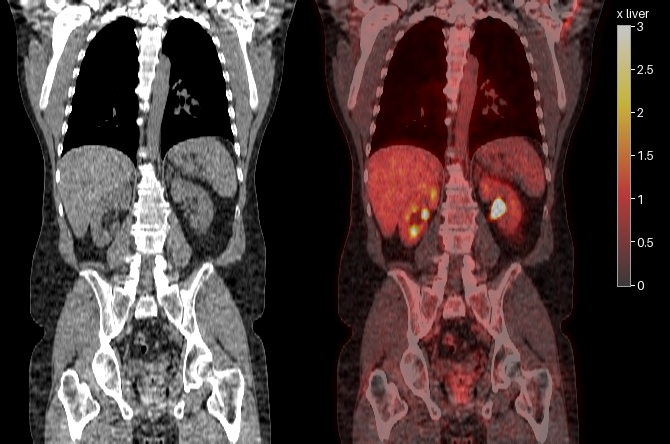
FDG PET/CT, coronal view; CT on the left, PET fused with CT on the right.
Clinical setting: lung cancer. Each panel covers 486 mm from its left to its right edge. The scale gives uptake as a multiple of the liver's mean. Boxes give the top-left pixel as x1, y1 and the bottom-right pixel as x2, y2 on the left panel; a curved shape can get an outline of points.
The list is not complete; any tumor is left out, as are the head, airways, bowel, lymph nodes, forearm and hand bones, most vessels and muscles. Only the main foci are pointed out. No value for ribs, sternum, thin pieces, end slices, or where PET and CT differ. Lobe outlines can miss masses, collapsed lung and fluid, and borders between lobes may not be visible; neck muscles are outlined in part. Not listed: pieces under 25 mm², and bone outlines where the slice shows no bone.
The plane lies in the back part of the trunk.
Anatomy and uptake:
Left adrenal gland: x1=168 y1=166 x2=170 y2=174
Left kidney: x1=171 y1=178 x2=213 y2=230; mean uptake 0.9 times the liver's
Right kidney: x1=90 y1=188 x2=132 y2=246; mean uptake 1.2 times the liver's
Liver: x1=60 y1=147 x2=132 y2=237; here 1.1 times the whole liver's mean
Left lower lobe: x1=161 y1=69 x2=233 y2=155; mean uptake 0.3 times the liver's
Right lower lobe: x1=63 y1=69 x2=138 y2=165; mean uptake 0.3 times the liver's
Left upper lobe: x1=163 y1=19 x2=225 y2=93; mean uptake 0.2 times the liver's
Right upper lobe: x1=76 y1=16 x2=138 y2=87; mean uptake 0.2 times the liver's
Spleen: x1=168 y1=138 x2=236 y2=196; mean uptake 0.7 times the liver's
Aorta: x1=147 y1=53 x2=170 y2=162; mean uptake 0.7 times the liver's
Left deep back muscles: x1=165 y1=0 x2=169 y2=2
Right deep back muscles: x1=130 y1=0 x2=144 y2=8
Left gluteus medius: x1=199 y1=275 x2=245 y2=362; mean uptake 0.2 times the liver's
Right gluteus medius: x1=53 y1=278 x2=96 y2=377; mean uptake 0.3 times the liver's
Left gluteus minimus: outline 205,335 210,335 213,338 219,349 227,356 229,365 221,365 218,362 207,343; mean uptake 0.3 times the liver's
Right gluteus minimus: x1=74 y1=350 x2=92 y2=368
Left psoas: x1=167 y1=213 x2=189 y2=265; mean uptake 0.3 times the liver's
Right psoas: x1=108 y1=213 x2=131 y2=265; mean uptake 0.3 times the liver's
Left ilium and acetabulum: x1=179 y1=263 x2=212 y2=393; mean uptake 0.4 times the liver's
Left inferior pubic (ischiopubic) ramus and ischium: x1=174 y1=400 x2=184 y2=418
Right ilium, acetabulum and ischium: outline 86,269 92,269 93,272 96,272 98,277 104,281 104,284 109,285 111,288 110,312 117,334 110,338 108,346 113,350 115,362 118,366 121,399 127,406 130,406 132,410 131,418 123,418 119,403 100,387 93,371 94,356 101,346 100,306 89,281 86,280 83,274 80,274 80,272 85,272; mean uptake 0.4 times the liver's
Sacrum: x1=135 y1=285 x2=182 y2=324 and x1=111 y1=288 x2=135 y2=330; mean uptake 0.6 times the liver's
Left clavicle: x1=207 y1=0 x2=216 y2=5
Right clavicle: x1=84 y1=0 x2=98 y2=8
Left femur: x1=198 y1=363 x2=243 y2=443; mean uptake 0.3 times the liver's
Right femur: x1=59 y1=369 x2=99 y2=443; mean uptake 0.3 times the liver's
Left humerus: x1=241 y1=0 x2=268 y2=18; mean uptake 0.2 times the liver's
Right humerus: x1=46 y1=0 x2=64 y2=15
Left scapula: outline 218,0 238,0 244,15 248,19 253,19 250,40 246,44 245,52 255,84 257,97 255,108 251,108 245,56 240,46 237,28 231,24 228,18 223,18 222,15 219,15; mean uptake 0.4 times the liver's
Right scapula: outline 67,3 75,3 76,6 83,6 86,3 89,6 90,15 87,21 78,24 77,27 73,27 69,37 66,38 66,43 61,55 58,56 58,62 55,66 47,97 47,105 45,108 40,108 45,75 47,74 48,66 51,65 53,55 53,22 55,16 62,12; mean uptake 0.4 times the liver's
Vertebrae (parts of 14 levels): x1=142 y1=3 x2=165 y2=12 and x1=128 y1=9 x2=147 y2=21 and x1=157 y1=13 x2=170 y2=24 and x1=155 y1=28 x2=160 y2=30 and x1=140 y1=28 x2=160 y2=46 and x1=138 y1=44 x2=159 y2=62 and x1=139 y1=59 x2=155 y2=74 and x1=137 y1=75 x2=153 y2=90 and x1=137 y1=91 x2=148 y2=96 and x1=143 y1=166 x2=151 y2=168 and x1=138 y1=172 x2=158 y2=187 and x1=136 y1=188 x2=167 y2=205 and x1=133 y1=209 x2=168 y2=227 and x1=131 y1=231 x2=165 y2=252 and x1=127 y1=253 x2=140 y2=265 and x1=155 y1=256 x2=165 y2=265 and x1=115 y1=266 x2=137 y2=284 and x1=154 y1=266 x2=178 y2=284; mean uptake 0.7 times the liver's
Right ribs: x1=102 y1=9 x2=127 y2=24 and x1=136 y1=28 x2=140 y2=33 and x1=87 y1=31 x2=94 y2=40 and x1=78 y1=50 x2=84 y2=58 and x1=73 y1=69 x2=78 y2=77 and x1=69 y1=88 x2=74 y2=96 and x1=66 y1=106 x2=70 y2=115 and x1=62 y1=122 x2=66 y2=133 and x1=58 y1=144 x2=61 y2=155 and x1=56 y1=169 x2=58 y2=180 and x1=59 y1=203 x2=61 y2=215
Left ribs: x1=171 y1=9 x2=190 y2=18 and x1=195 y1=16 x2=209 y2=27 and x1=162 y1=31 x2=165 y2=37 and x1=212 y1=38 x2=219 y2=46 and x1=218 y1=53 x2=224 y2=62 and x1=223 y1=72 x2=228 y2=80 and x1=226 y1=91 x2=231 y2=99 and x1=229 y1=106 x2=233 y2=118 and x1=231 y1=125 x2=236 y2=133 and x1=235 y1=144 x2=239 y2=155 and x1=238 y1=169 x2=241 y2=180 and x1=235 y1=206 x2=239 y2=218
Increased uptake in or close to the left kidney lies at x1=183 y1=200 x2=197 y2=218; peak above 3 times the liver's mean, the top of the scale. On PET there is increased uptake at x1=103 y1=225 x2=109 y2=234 and x1=114 y1=209 x2=120 y2=218, in or next to the right kidney (brightest of these: peak above 3 times the liver's mean, the top of the scale).